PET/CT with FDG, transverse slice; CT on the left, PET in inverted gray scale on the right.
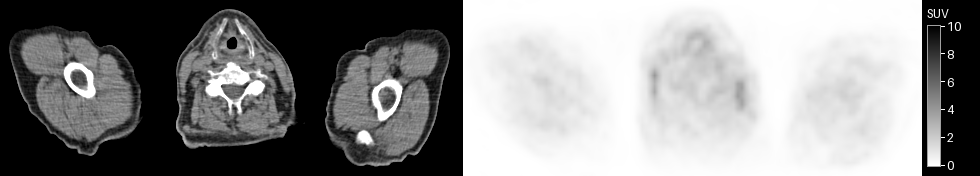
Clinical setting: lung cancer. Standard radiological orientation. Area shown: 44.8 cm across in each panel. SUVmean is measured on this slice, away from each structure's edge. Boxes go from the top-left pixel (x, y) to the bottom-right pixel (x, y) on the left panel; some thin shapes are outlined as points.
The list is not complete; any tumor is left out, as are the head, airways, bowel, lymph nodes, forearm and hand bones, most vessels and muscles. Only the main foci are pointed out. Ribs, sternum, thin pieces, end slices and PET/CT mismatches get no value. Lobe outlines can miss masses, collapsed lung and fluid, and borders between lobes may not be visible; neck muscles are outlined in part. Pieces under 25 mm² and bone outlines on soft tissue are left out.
Middle of the neck.
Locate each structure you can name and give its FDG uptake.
Outlined structures:
Left humerus: (372, 78) to (401, 120); SUVmean 1.5
Right humerus: (63, 62) to (95, 98); SUVmean 1.4
Left scapula: (357, 132) to (371, 144)
Cervical vertebra: outline (230, 65) (248, 73) (244, 83) (220, 85) (230, 100) (236, 101) (253, 82) (260, 81) (264, 85) (260, 92) (246, 93) (241, 98) (240, 112) (233, 103) (230, 113) (224, 96) (213, 96) (206, 90) (209, 81) (217, 78) (209, 72) (221, 72) and (254, 71) to (266, 77); SUVmean 1.8
Focal uptake in the middle of the neck, far right of the midline, at (188, 69) to (195, 96): peak SUV 4.0 in this picture. There is a focus of increased uptake in the middle of the neck, far left of the midline (peak SUV 3.7 in this picture), at (271, 80) to (282, 109). Focal uptake in the middle of the neck, near the midline, in front of the spine, at (225, 32) to (247, 55): peak SUV 3.0 in this picture.